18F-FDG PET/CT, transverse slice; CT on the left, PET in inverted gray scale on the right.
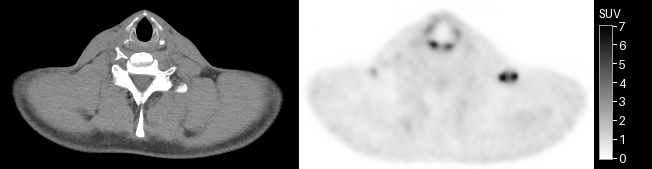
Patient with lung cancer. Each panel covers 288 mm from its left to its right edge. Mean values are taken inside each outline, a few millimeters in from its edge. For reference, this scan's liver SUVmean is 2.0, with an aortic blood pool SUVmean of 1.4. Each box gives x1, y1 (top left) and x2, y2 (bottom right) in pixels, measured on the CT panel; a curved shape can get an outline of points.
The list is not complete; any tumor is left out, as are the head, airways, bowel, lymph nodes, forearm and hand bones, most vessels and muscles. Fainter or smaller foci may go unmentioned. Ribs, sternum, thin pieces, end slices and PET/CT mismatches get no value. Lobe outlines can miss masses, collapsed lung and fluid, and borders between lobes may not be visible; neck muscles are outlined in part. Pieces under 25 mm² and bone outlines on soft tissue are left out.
Level of the lower cervical spine.
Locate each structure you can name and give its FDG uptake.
Left deep back muscles (part) x1=147 y1=99 x2=178 y2=132: SUVmean 1.1. Right deep back muscles (part), x1=102 y1=92 x2=130 y2=125, SUVmean 1.1. Vertebrae (parts of three levels) at x1=116 y1=50 x2=126 y2=59 and x1=130 y1=52 x2=152 y2=63 and x1=112 y1=62 x2=174 y2=104 and x1=137 y1=118 x2=143 y2=135.
A focus of increased uptake lies in the lower neck, far left of the midline, at x1=199 y1=71 x2=218 y2=82; peak SUV 6.9 in this picture. A focus of increased uptake lies in the lower neck, near the midline, next to the spine, at x1=128 y1=40 x2=140 y2=49; peak SUV 6.0 in this picture. There is a focus of increased uptake in the lower neck, near the midline, next to the spine (peak SUV 4.5 in this picture), at x1=142 y1=43 x2=154 y2=50. There is a focus of increased uptake in the lower neck, right of the midline, in front of the spine (peak SUV 3.1 in this picture), at x1=127 y1=26 x2=132 y2=32.